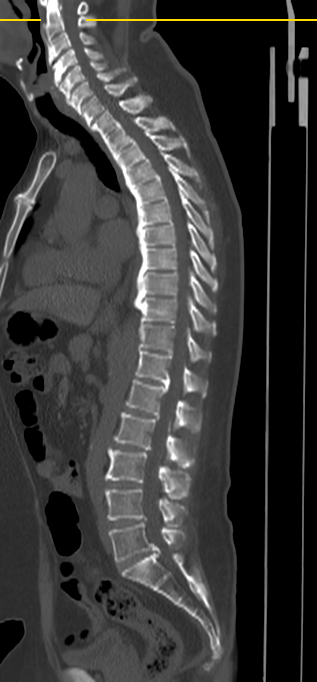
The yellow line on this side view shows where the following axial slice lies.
The slice is at C2.
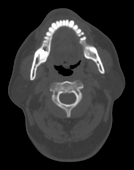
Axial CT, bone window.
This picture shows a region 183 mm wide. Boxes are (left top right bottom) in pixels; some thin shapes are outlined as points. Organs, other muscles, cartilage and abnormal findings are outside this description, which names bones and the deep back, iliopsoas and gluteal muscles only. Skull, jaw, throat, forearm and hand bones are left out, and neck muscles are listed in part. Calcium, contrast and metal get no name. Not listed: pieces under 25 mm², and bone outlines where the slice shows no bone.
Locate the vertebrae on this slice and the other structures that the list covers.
Structures:
C2: (50 80 82 116)